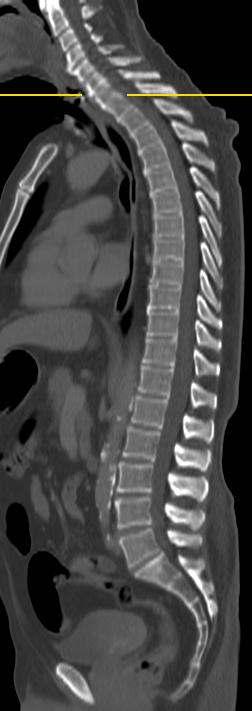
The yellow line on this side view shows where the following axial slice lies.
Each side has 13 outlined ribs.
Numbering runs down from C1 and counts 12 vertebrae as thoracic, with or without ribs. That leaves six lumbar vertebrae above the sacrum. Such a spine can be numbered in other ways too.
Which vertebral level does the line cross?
The line runs through the body of C7.
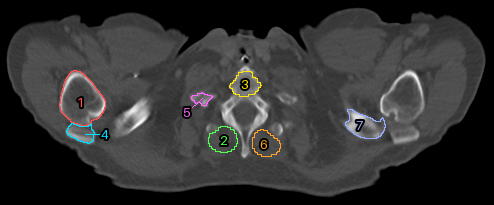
Axial CT, bone window.
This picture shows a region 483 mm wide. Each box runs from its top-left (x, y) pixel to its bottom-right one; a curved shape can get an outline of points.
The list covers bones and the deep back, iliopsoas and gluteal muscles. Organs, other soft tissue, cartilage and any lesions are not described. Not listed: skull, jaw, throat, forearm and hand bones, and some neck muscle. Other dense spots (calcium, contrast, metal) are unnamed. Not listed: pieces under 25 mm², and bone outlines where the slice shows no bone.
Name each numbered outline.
1: right humerus
2: right deep back muscles
3: C7 vertebra
4: right scapula
5: right 1st rib
6: left deep back muscles
7: left clavicle
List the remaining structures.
Part of C6: (239, 68) to (249, 71)
Part of T1: outline (232, 95) (244, 98) (257, 95) (271, 105) (263, 124) (249, 134) (249, 153) (244, 157) (241, 156) (238, 131) (224, 122) (218, 107) (218, 103) (226, 102)
Part of T2: (270, 123) to (281, 134) and (206, 123) to (217, 131)
Left 1st rib: (278, 93) to (296, 103)
Right clavicle: (112, 99) to (148, 135)
Left humerus: (380, 69) to (423, 123)
Left scapula: (383, 116) to (418, 143)